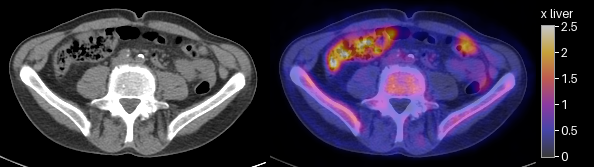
PET/CT with FDG, axial slice; CT on the left, PET fused with CT on the right.
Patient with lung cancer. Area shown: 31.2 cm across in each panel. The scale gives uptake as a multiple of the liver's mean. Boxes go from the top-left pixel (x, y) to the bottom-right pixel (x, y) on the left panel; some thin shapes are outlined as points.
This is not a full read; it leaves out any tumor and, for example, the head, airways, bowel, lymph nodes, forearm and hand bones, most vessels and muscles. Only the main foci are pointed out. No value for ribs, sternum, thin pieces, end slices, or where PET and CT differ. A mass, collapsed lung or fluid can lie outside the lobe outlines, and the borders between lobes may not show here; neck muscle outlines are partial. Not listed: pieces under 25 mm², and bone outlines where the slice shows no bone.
Level of the iliac crests.
The liver is at (81, 34) to (86, 37). Left common iliac artery: (136, 55) to (144, 63). Right common iliac artery at (119, 49) to (130, 57). Left common iliac vein at (123, 59) to (132, 62). Right common iliac vein: (113, 57) to (121, 64). The left deep back muscles are at (136, 121) to (165, 152), mean uptake 0.6 times the liver's. Right deep back muscles, (92, 116) to (124, 149), mean uptake 0.5 times the liver's. Left gluteus medius at outline (224, 103) (226, 103) (225, 108) (214, 118) (192, 132) (182, 132) (187, 125). The right gluteus medius is at outline (33, 93) (64, 114) (73, 123) (74, 128) (67, 127) (41, 107) (34, 99). The left psoas is at (158, 72) to (185, 98), mean uptake 0.3 times the liver's. Right psoas, (77, 66) to (108, 97), mean uptake 0.5 times the liver's. Left ilium, outline (238, 74) (244, 81) (241, 88) (185, 124) (169, 138) (168, 130) (173, 120) (214, 96), mean uptake 0.8 times the liver's. The right ilium is at outline (27, 67) (35, 72) (51, 93) (81, 112) (89, 124) (87, 135) (68, 116) (21, 79) (20, 71), mean uptake 0.9 times the liver's. Vertebrae (parts of two levels), outline (121, 66) (147, 70) (153, 78) (153, 98) (168, 106) (151, 112) (141, 109) (132, 123) (131, 139) (126, 141) (127, 125) (122, 116) (116, 110) (111, 111) (91, 104) (109, 92) (111, 74) (115, 68) and (141, 110) to (146, 116), mean uptake 1.1 times the liver's.
Further areas of uptake in the abdomen or pelvis: (64, 46) to (79, 58), (87, 39) to (102, 50), (60, 55) to (67, 67), (119, 33) to (122, 38) and (105, 48) to (108, 51); brightest of these: peak over 2.5 x liver, where the scale ends.